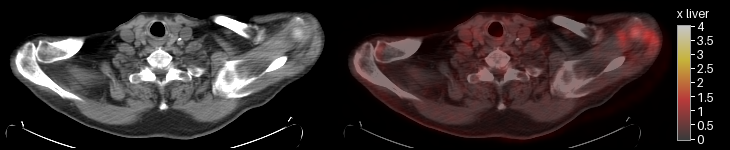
[18F]FDG PET/CT, transverse slice; CT on the left, PET fused with CT on the right.
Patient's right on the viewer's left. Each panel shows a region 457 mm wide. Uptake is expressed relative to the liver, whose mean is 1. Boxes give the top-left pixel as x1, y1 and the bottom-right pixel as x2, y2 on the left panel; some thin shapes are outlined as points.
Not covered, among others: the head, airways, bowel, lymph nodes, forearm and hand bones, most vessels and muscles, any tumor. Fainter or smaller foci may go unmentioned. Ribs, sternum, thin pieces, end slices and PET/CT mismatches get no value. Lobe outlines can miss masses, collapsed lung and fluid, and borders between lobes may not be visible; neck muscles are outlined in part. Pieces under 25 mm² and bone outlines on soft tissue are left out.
The slice passes through the thoracic inlet.
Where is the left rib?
At x1=189 y1=67 x2=203 y2=76.
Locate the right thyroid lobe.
At x1=136 y1=29 x2=144 y2=43.
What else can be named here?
Vertebrae (parts of two levels): x1=147 y1=50 x2=171 y2=67 and x1=161 y1=69 x2=190 y2=85 and x1=129 y1=70 x2=154 y2=83 and x1=160 y1=103 x2=166 y2=109
Left scapula: outline 297,18 302,21 305,33 281,66 266,73 246,94 228,96 219,89 218,81 221,76 234,73 244,78 267,61 274,46 269,41 257,42 259,30 264,29 268,34 274,35
Left clavicle: x1=216 y1=17 x2=246 y2=36
Right clavicle: x1=37 y1=40 x2=80 y2=62
Left deep back muscles: x1=168 y1=81 x2=191 y2=104
Right scapula: outline 29,44 34,46 37,61 43,71 59,87 76,97 61,95 23,74 17,60
Right deep back muscles: x1=132 y1=82 x2=155 y2=103
Left thyroid lobe: x1=168 y1=33 x2=176 y2=44